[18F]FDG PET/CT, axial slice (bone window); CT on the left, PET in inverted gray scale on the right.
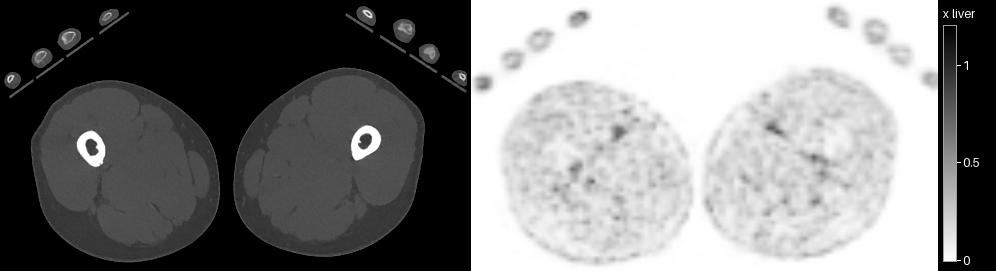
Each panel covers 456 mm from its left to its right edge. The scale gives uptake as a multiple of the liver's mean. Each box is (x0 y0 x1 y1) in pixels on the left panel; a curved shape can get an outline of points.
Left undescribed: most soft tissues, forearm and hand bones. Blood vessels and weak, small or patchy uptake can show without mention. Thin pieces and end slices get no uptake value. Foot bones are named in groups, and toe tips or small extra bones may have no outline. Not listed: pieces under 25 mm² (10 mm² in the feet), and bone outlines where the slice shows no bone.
Thigh level.
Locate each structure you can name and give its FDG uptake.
Left femur, (350 123 382 160), mean uptake 0.1 times the liver's. The right femur is at (75 129 105 166), mean uptake 0.1 times the liver's.